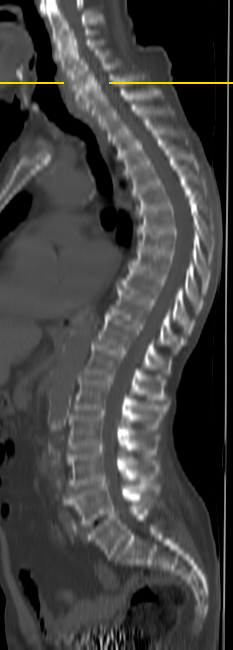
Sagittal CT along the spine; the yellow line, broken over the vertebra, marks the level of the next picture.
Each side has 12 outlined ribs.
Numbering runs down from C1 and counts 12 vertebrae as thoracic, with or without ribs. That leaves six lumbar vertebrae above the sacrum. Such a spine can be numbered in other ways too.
Level: C6.
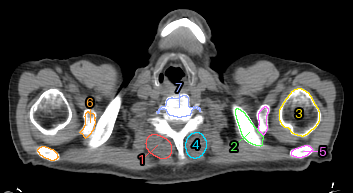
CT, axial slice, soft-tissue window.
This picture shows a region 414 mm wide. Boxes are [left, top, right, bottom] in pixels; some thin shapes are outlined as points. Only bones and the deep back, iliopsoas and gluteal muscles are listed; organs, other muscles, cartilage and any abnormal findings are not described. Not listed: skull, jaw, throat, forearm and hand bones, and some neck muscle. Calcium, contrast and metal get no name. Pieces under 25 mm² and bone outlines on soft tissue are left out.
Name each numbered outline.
1: right deep back muscles (part)
2: left clavicle
3: left humerus
4: left deep back muscles (part)
5: left scapula
6: right scapula
7: C6 vertebra
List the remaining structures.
Part of C7: outline 197,116 202,121 183,137 182,157 179,156 175,141 159,132 149,121 154,118 164,120 172,130 178,132 and [165, 116, 189, 120]
Right clavicle: [86, 98, 119, 148]
Right humerus: [30, 88, 71, 134]